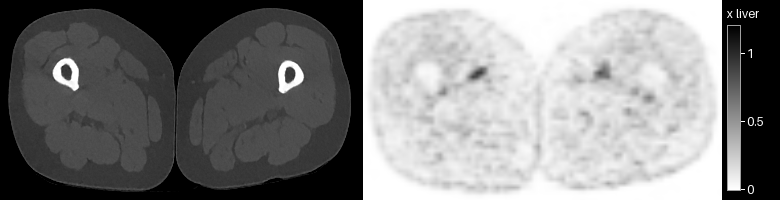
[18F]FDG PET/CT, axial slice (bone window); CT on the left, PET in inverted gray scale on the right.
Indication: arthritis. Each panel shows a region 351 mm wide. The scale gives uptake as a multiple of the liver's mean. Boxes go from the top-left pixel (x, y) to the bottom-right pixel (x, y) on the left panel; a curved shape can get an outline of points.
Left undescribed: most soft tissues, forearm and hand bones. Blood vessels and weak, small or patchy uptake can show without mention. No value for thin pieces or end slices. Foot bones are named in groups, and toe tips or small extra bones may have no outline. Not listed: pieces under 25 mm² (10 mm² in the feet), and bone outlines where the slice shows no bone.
The slice passes through the thighs.
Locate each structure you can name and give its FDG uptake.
Anatomy and uptake:
Left femur: (277, 58) to (304, 93); about 0.1 x liver
Right femur: (51, 55) to (80, 90); about 0.1 x liver